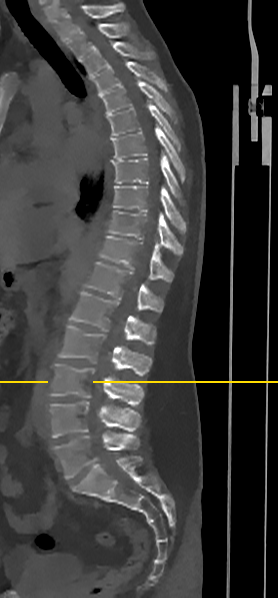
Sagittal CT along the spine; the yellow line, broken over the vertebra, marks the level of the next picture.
Level: L3.
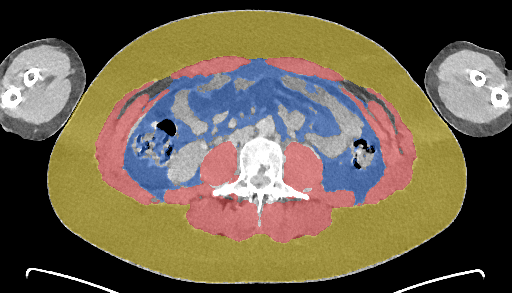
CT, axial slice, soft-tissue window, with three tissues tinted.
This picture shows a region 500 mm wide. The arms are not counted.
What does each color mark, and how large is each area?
Yellow: subcutaneous fat, 425 cm²
Red: skeletal muscle, 166 cm²
Blue: visceral fat, 128 cm²